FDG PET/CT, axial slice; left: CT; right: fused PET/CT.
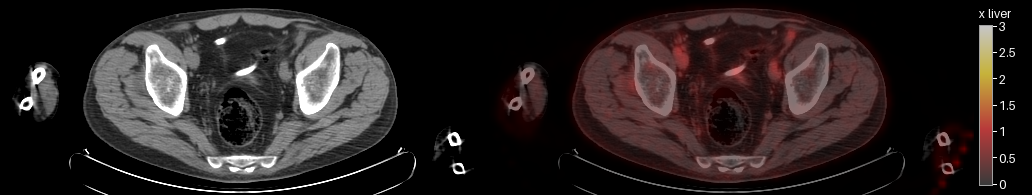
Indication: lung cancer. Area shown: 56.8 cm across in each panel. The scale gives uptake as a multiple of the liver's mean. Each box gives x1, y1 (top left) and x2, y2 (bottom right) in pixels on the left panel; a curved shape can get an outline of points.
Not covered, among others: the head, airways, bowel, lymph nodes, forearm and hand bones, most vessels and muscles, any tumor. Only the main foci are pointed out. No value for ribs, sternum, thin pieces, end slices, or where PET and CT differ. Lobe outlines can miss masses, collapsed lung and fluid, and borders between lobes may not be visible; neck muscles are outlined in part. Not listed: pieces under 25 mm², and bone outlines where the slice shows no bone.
Pelvic level.
On this slice:
Left external iliac artery: x1=282 y1=56 x2=287 y2=64
Right external iliac artery: x1=184 y1=48 x2=191 y2=56
Left external iliac vein: x1=279 y1=64 x2=290 y2=80
Right external iliac vein: x1=188 y1=54 x2=198 y2=69
Left gluteus maximus: outline 366,116 371,118 371,122 360,134 296,164 279,164 290,150 314,133; about 0.2 x liver
Right gluteus maximus: outline 105,110 119,117 167,131 190,145 203,158 206,166 193,166 178,157 136,141 120,131 108,119; about 0.3 x liver
Left gluteus medius: outline 371,65 380,70 385,83 379,106 368,114 318,126 321,119 343,107 360,92; about 0.2 x liver
Right gluteus medius: x1=96 y1=60 x2=136 y2=118; about 0.3 x liver
Left gluteus minimus: outline 351,53 363,59 361,76 340,102 327,111 326,107 344,77 346,59; about 0.2 x liver
Right gluteus minimus: x1=119 y1=53 x2=156 y2=108; about 0.4 x liver
Left iliopsoas muscle: outline 332,33 347,36 349,44 343,46 330,42 311,63 297,69 297,56 315,39; about 0.2 x liver
Right iliopsoas muscle: outline 142,34 158,35 173,44 182,52 184,66 178,67 156,45 136,43 136,38; about 0.3 x liver
Left iliac bone: x1=297 y1=43 x2=339 y2=114; about 0.2 x liver
Right iliac bone: x1=145 y1=45 x2=185 y2=115; about 0.2 x liver
Sacrum: x1=207 y1=156 x2=275 y2=171; about 0.2 x liver